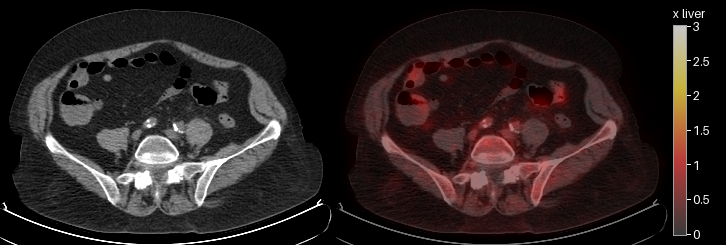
[18F]FDG PET/CT, axial slice; CT on the left, PET fused with CT on the right.
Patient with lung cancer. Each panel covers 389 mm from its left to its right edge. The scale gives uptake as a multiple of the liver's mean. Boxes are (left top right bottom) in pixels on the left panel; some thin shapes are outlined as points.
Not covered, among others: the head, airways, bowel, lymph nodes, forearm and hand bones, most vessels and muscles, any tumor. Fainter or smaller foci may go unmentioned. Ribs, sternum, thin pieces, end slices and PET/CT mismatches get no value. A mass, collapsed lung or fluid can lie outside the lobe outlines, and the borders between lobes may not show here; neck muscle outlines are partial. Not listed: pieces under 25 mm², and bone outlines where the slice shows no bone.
Pelvic level.
The left iliac artery is at (173 123 183 132). Right common iliac artery at (144 118 155 127). Left iliac vein: (164 129 178 140). Right common iliac vein: (132 130 140 140). Left paraspinal muscles, (163 188 192 213), about 0.4 x liver. Right paraspinal muscles (122 188 153 214): about 0.4 x liver. Left gluteus medius outline 269,140 274,142 274,148 267,158 228,187 219,191 210,190 211,183 224,165: about 0.3 x liver. Right gluteus medius, outline 53,154 71,161 89,173 99,184 102,194 97,195 58,166 51,158, about 0.3 x liver. Left psoas muscle, (185 120 210 146), about 0.2 x liver. Left iliacus muscle: (208 144 243 159). Right psoas muscle, (98 129 127 152), about 0.2 x liver. Right iliacus muscle at (84 160 99 168). The left iliac bone is at outline 274,120 279,125 278,136 223,162 214,172 202,203 198,205 195,191 206,163 242,150 259,137, about 0.6 x liver. Right iliac bone, outline 47,135 69,154 112,179 119,199 113,204 100,183 86,168 52,151 46,144, about 0.6 x liver. Sacrum (168 163 205 182) and (117 172 149 186): about 0.6 x liver. Vertebra (135 136 178 163): about 0.7 x liver.